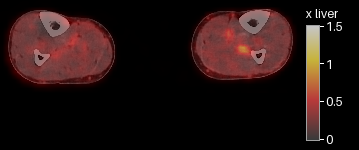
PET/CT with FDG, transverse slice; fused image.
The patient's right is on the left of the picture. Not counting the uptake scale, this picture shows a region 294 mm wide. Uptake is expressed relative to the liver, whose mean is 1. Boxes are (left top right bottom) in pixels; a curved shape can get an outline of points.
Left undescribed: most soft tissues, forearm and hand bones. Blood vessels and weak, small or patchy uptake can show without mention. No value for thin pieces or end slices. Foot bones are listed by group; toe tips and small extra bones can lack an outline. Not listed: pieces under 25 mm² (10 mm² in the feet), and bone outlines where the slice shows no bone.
Lower legs.
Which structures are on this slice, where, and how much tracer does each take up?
Left fibula at (251 48 265 62). Right fibula: (34 49 49 65). Left tibia, (240 9 270 33), mean uptake 0.1 times the liver's. Right tibia (39 11 69 36): mean uptake 0.1 times the liver's.